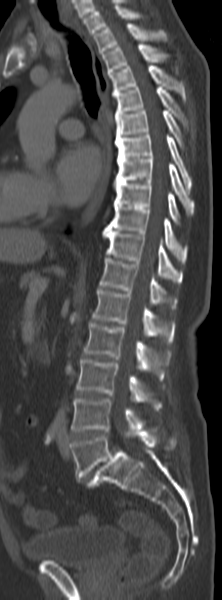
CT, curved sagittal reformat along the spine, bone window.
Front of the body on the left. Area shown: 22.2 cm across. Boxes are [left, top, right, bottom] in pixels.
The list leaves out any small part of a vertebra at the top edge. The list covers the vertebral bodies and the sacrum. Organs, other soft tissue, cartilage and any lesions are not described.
[{"structure": "C7", "location": "[77, 0, 93, 13] (cut by the top edge)"}, {"structure": "T1", "location": "[86, 14, 102, 30]"}, {"structure": "T2", "location": "[96, 31, 114, 49]"}, {"structure": "T3", "location": "[106, 51, 124, 68]"}, {"structure": "T4", "location": "[112, 69, 133, 89]"}, {"structure": "T5", "location": "[118, 90, 141, 110]"}, {"structure": "T6", "location": "[120, 113, 147, 134]"}, {"structure": "T7", "location": "[120, 136, 150, 155]"}, {"structure": "T8", "location": "[118, 159, 152, 180]"}, {"structure": "T9", "location": "[118, 184, 150, 206]"}, {"structure": "T10", "location": "[113, 207, 149, 232]"}, {"structure": "T11", "location": "[111, 234, 144, 260]"}, {"structure": "T12", "location": "[103, 264, 136, 290]"}, {"structure": "L1", "location": "[95, 294, 129, 320]"}, {"structure": "L2", "location": "[87, 325, 122, 356]"}, {"structure": "L3", "location": "[78, 360, 116, 392]"}, {"structure": "L4", "location": "[72, 399, 110, 428]"}, {"structure": "L5", "location": "[72, 438, 108, 473]"}, {"structure": "sacrum and coccyx", "location": "[89, 450, 198, 587]"}]